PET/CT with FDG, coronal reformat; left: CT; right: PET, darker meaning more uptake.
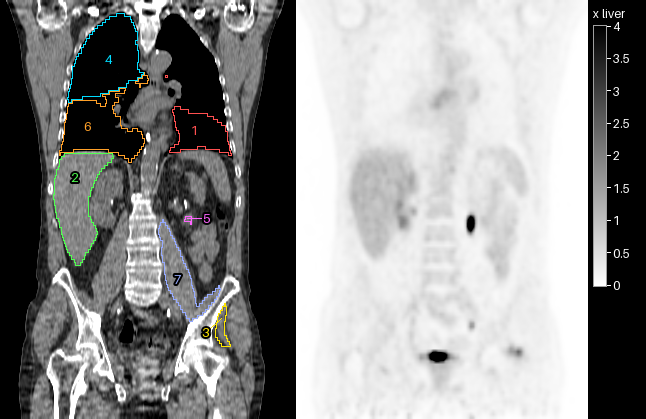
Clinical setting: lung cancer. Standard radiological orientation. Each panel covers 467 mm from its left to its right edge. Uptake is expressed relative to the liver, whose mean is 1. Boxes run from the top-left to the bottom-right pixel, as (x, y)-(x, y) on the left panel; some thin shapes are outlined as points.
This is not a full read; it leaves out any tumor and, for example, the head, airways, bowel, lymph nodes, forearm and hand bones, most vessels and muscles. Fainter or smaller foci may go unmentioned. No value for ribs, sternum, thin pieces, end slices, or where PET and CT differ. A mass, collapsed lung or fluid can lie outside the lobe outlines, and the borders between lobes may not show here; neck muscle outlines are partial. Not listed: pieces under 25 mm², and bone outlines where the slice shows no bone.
The plane lies in the middle of the trunk.
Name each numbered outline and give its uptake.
1: lower lobe of the left lung, about 0.2 x liver
2: liver, here 1.0 times the whole liver's mean
3: left gluteus minimus, about 0.2 x liver
4: upper lobe of the right lung, about 0.2 x liver
5: left kidney
6: lower lobe of the right lung, about 0.3 x liver
7: left iliopsoas muscle, about 0.2 x liver
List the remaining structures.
Bladder: (127, 356)-(131, 359) and (138, 356)-(140, 359)
Right kidney: (89, 169)-(122, 227); about 1.3 x liver
Middle lobe of the right lung: (83, 94)-(105, 105)
Upper lobe of the left lung: (156, 16)-(225, 124); about 0.2 x liver
Pancreas: (190, 178)-(205, 202); about 0.7 x liver
Spleen: outline (186, 150) (208, 150) (209, 153) (216, 153) (219, 156) (221, 162) (224, 163) (224, 168) (227, 169) (230, 191) (230, 199) (227, 202) (224, 199) (220, 199) (213, 187) (211, 175) (208, 174) (202, 163) (198, 162) (197, 158) (182, 158) (179, 155) (179, 153) (185, 153); about 0.6 x liver
Left atrium: (135, 106)-(155, 124)
Aorta: (141, 141)-(159, 193) and (151, 50)-(171, 77); about 0.7 x liver
Left iliac vein: (158, 294)-(180, 318); about 0.6 x liver
Portal or splenic vein: (188, 172)-(195, 177)
Pulmonary artery: (173, 84)-(182, 93)
Left gluteus medius: (228, 294)-(249, 346); about 0.3 x liver
Right gluteus medius: (34, 285)-(66, 355); about 0.3 x liver
Right gluteus minimus: (59, 300)-(78, 349); about 0.3 x liver
Right iliopsoas muscle: (77, 219)-(126, 312); about 0.3 x liver
Left iliac bone and acetabulum: outline (228, 275) (238, 281) (238, 290) (225, 300) (213, 322) (213, 327) (210, 331) (212, 346) (194, 346) (185, 356) (188, 371) (178, 371) (175, 374) (181, 344) (187, 334) (188, 325) (210, 309) (210, 306) (220, 296) (222, 285); about 0.4 x liver
Left ischiopubic ramus and ischium: (161, 385)-(170, 399)
Right iliac bone and acetabulum: outline (60, 269) (66, 269) (69, 272) (72, 290) (79, 302) (90, 313) (97, 313) (99, 316) (99, 334) (107, 353) (113, 380) (107, 374) (100, 374) (99, 371) (95, 371) (97, 356) (91, 349) (78, 349) (76, 346) (79, 328) (75, 306) (67, 291) (60, 284) (56, 284) (55, 280) (54, 284) (53, 280); about 0.5 x liver
Right ischium: (116, 385)-(125, 399)
Sacrum: (125, 291)-(159, 305); about 0.6 x liver
Left clavicle: (195, 9)-(204, 18)
Right clavicle: (89, 6)-(97, 15)
Left femur: (183, 344)-(227, 396) and (214, 406)-(220, 418); about 0.3 x liver
Right femur: (47, 347)-(99, 418); about 0.3 x liver
Left humerus: (224, 0)-(253, 30); about 0.2 x liver
Right humerus: (37, 0)-(66, 30); about 0.2 x liver
Right scapula: (74, 9)-(77, 12)
Vertebrae (parts of 10 levels): (153, 0)-(156, 2) and (134, 0)-(142, 8) and (152, 0)-(171, 8) and (136, 9)-(159, 30) and (141, 28)-(156, 43) and (142, 44)-(152, 52) and (134, 194)-(139, 196) and (130, 200)-(154, 218) and (127, 222)-(157, 243) and (127, 247)-(161, 265) and (125, 269)-(161, 287); about 0.5 x liver
Right ribs: (125, 6)-(132, 18) and (85, 28)-(93, 37) and (75, 47)-(80, 52) and (67, 66)-(71, 74) and (64, 81)-(68, 90) and (61, 100)-(65, 108) and (60, 113)-(64, 121) and (59, 128)-(63, 140) and (53, 153)-(57, 165) and (48, 184)-(51, 193) and (53, 219)-(55, 224)
Left ribs: (180, 9)-(183, 15) and (164, 9)-(168, 15) and (200, 38)-(207, 46) and (215, 59)-(219, 65) and (220, 75)-(224, 83) and (223, 94)-(227, 102) and (225, 109)-(230, 115) and (227, 122)-(232, 130) and (230, 141)-(235, 152) and (236, 166)-(240, 177) and (236, 197)-(240, 205)
Increased uptake in or close to the bladder lies at (131, 350)-(153, 362); peak above the display maximum of 4 x liver.
There is increased uptake outside the named organs at (220, 350)-(224, 352) (up to 2.3 x liver). Uptake is also increased at (171, 216)-(178, 234) (peak above the display maximum of 4 x liver).